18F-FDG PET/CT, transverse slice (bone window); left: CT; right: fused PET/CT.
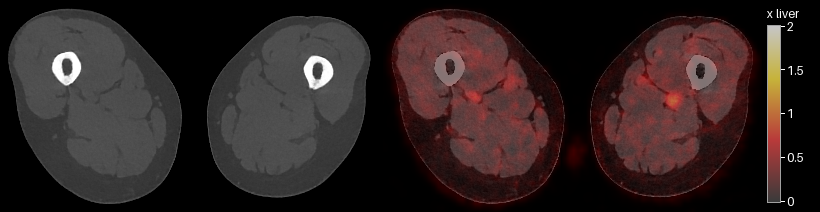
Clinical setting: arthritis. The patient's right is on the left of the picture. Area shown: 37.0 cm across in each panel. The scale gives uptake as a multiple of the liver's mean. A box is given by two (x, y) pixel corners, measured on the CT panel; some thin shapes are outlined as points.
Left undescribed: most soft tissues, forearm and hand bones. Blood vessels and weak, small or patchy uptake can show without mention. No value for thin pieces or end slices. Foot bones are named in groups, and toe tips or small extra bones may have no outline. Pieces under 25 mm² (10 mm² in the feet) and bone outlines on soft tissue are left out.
Thighs.
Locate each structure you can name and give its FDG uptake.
Structures:
- Left femur: (303, 54)-(334, 88); about 0.1 x liver
- Right femur: (51, 49)-(80, 85); about 0.1 x liver